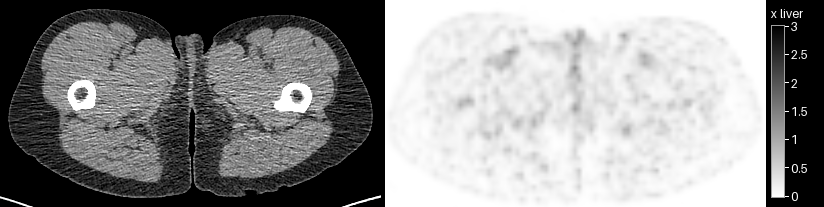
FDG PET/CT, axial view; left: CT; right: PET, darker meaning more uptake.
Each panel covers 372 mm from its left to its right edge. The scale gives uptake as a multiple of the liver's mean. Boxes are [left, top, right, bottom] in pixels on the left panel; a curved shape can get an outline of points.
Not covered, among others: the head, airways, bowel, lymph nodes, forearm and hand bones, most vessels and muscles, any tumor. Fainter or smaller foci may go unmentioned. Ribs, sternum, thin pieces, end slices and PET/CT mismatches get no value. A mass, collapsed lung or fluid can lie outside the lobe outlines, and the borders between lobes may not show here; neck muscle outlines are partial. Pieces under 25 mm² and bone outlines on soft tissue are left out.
Upper thighs.
[{"structure": "left gluteus maximus", "location": "[223, 121, 326, 175]", "uptake": "about 0.2 x liver"}, {"structure": "right gluteus maximus", "location": "[61, 121, 155, 178]", "uptake": "about 0.2 x liver"}, {"structure": "left femur", "location": "[274, 82, 311, 112]", "uptake": "about 0.4 x liver"}, {"structure": "right femur", "location": "[67, 79, 95, 110]", "uptake": "about 0.4 x liver"}]